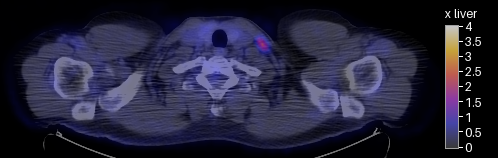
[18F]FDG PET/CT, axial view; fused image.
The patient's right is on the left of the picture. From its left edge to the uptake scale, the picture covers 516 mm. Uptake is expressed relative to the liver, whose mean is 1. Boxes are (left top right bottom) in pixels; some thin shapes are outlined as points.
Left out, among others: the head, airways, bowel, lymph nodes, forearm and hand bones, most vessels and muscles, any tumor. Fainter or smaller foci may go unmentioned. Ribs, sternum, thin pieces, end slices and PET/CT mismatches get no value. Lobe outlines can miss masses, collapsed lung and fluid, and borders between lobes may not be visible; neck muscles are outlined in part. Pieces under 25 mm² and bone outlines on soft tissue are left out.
The slice passes through the thoracic inlet.
Structures:
- Left thyroid lobe: (217 26 238 42)
- Right thyroid lobe: (198 25 216 45)
- Left deep back muscles: (223 90 246 116); mean uptake 0.3 times the liver's
- Right deep back muscles: (184 88 208 113); mean uptake 0.3 times the liver's
- Left clavicle: (305 83 338 111); mean uptake 0.4 times the liver's
- Right clavicle: (100 74 138 110); mean uptake 0.3 times the liver's
- Left humerus: (345 55 382 95); mean uptake 0.3 times the liver's
- Right humerus: (54 57 91 100); mean uptake 0.2 times the liver's
- Left scapula: (340 90 363 116); mean uptake 0.3 times the liver's
- Right scapula: (73 96 94 118); mean uptake 0.3 times the liver's
- Vertebrae (parts of two levels): (196 56 237 99) and (183 82 191 89) and (211 105 218 115); mean uptake 0.6 times the liver's
- Right rib: (173 58 202 73)
- Left rib: (233 60 260 75)
A focus of increased uptake lies in the lower neck, left of the midline, at (258 39 266 48); peak uptake 2.0 times the liver's mean.